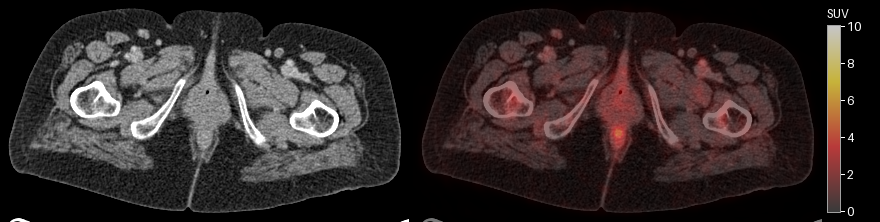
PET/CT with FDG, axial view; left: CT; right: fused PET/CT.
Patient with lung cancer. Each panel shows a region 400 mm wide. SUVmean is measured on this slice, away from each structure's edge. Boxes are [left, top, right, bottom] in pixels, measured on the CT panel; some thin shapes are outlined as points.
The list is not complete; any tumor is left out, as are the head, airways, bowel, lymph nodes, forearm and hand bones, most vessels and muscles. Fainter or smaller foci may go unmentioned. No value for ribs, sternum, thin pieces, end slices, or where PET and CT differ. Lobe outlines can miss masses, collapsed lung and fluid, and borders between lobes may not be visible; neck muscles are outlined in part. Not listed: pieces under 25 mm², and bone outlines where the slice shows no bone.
The slice passes through the pelvis.
On this slice:
- Left gluteus maximus: [244, 143, 354, 182]; SUVmean about 0.6
- Right gluteus maximus: [47, 122, 150, 168]; SUVmean about 0.6
- Left iliopsoas: [305, 92, 313, 101]
- Right iliopsoas: [100, 72, 113, 87]
- Left inferior pubic (ischiopubic) ramus and ischium: outline 234,85 239,86 242,92 248,117 265,138 263,144 255,144 244,127
- Right inferior pubic (ischiopubic) ramus and ischium: outline 181,78 185,82 157,130 142,139 135,137 132,122 139,122 159,111; SUVmean about 1.1
- Left femur: [290, 100, 338, 137]; SUVmean about 1.2
- Right femur: [70, 81, 119, 118]; SUVmean about 1.6